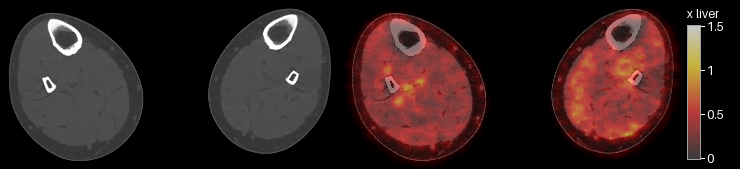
PET/CT with FDG, transverse slice (bone window); CT on the left, PET fused with CT on the right.
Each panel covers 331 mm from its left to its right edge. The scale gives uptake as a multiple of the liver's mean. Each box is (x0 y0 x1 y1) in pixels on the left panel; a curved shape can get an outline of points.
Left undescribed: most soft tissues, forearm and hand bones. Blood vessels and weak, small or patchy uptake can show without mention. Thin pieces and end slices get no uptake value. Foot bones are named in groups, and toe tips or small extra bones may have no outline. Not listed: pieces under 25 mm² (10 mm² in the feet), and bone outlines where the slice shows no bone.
Lower legs.
[{"structure": "left fibula", "location": "(286 70 299 84)"}, {"structure": "right fibula", "location": "(42 76 55 92)"}, {"structure": "left tibia", "location": "(263 13 297 49)", "uptake": "mean uptake 0.1 times the liver's"}, {"structure": "right tibia", "location": "(47 18 82 55)", "uptake": "mean uptake 0.1 times the liver's"}]
Focal uptake in the left lower leg, next to the left fibula, at (275 71 284 74): peak uptake 0.9 times the liver's mean. A blood vessel, other physiologic uptake, inflammation or a lesion can look like this.